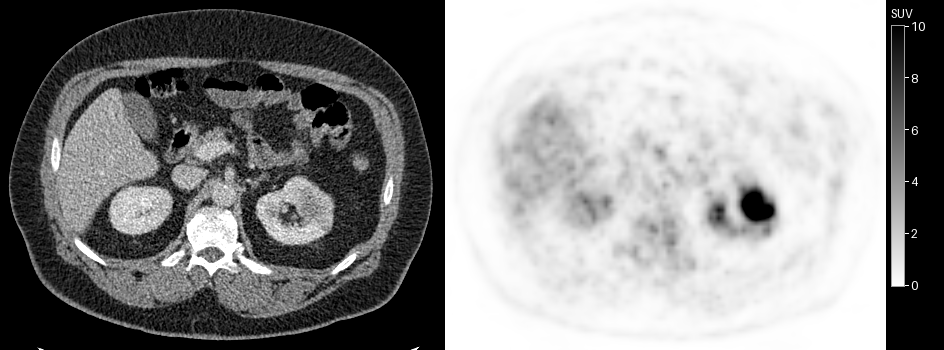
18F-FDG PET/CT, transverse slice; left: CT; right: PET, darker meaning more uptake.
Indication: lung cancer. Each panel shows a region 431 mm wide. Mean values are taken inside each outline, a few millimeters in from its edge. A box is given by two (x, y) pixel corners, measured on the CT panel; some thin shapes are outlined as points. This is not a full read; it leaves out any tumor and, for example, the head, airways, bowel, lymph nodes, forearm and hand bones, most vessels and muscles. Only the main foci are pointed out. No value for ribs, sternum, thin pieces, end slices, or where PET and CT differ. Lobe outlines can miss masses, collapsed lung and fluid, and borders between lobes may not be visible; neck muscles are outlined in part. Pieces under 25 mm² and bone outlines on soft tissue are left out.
The slice passes through the abdomen.
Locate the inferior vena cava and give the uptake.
At (172, 165)-(205, 189); SUVmean about 1.8.
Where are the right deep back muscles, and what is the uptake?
At (112, 267)-(205, 302); SUVmean about 0.8.
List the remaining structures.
Vertebra: (187, 216)-(238, 275); SUVmean about 3.1
Left deep back muscles: (215, 271)-(302, 312); SUVmean about 0.9
Gallbladder: (123, 93)-(157, 139); SUVmean about 1.4
Right ribs: (52, 139)-(58, 169) and (75, 239)-(103, 262) and (161, 251)-(184, 266)
Pancreas: (190, 126)-(225, 152)
Portal and splenic vein: (193, 140)-(232, 159); SUVmean about 2.5
Left kidney: (256, 176)-(332, 244); SUVmean about 6.7
Aorta: (212, 182)-(235, 205); SUVmean about 1.8
Left ribs: (384, 177)-(392, 202) and (236, 247)-(271, 273) and (333, 254)-(356, 272)
Left adrenal gland: (249, 173)-(266, 187)
Right kidney: (109, 186)-(172, 235); SUVmean about 3.2
Liver: (58, 88)-(159, 232); SUVmean about 2.8
Increased uptake in or close to the left kidney lies at (263, 202)-(283, 227) and (293, 185)-(330, 233); highest among them: peak over SUV 10, where the scale ends. Increased uptake in or close to the right kidney lies at (134, 193)-(150, 219) and (157, 197)-(165, 207); highest among them: peak SUV 6.3 in this picture.